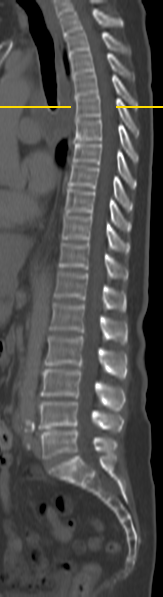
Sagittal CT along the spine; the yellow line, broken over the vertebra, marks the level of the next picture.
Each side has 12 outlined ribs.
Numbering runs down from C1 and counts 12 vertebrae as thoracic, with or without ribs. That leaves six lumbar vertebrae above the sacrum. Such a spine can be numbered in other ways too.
The slice is at T6.
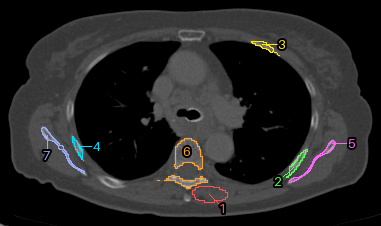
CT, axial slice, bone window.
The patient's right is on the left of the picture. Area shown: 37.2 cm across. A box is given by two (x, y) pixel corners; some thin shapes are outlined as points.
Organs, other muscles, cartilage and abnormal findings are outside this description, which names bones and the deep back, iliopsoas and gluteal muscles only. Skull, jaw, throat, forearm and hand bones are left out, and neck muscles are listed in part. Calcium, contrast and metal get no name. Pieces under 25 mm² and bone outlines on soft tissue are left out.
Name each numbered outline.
1: left deep back muscles
2: left 6th rib
3: left 3rd rib
4: right 5th rib
5: left scapula
6: T6 vertebra
7: right scapula
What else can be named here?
Part of T5: (184, 193)-(190, 200)
Left 4th rib: (305, 80)-(314, 95)
Left 5th rib: (311, 112)-(317, 129)
Right 3rd rib: (86, 53)-(105, 71)
Right 4th rib: (67, 101)-(73, 120)
Right 6th rib: (98, 176)-(125, 188)
Sternum: (178, 30)-(203, 40)
Right deep back muscles: (146, 184)-(182, 200)